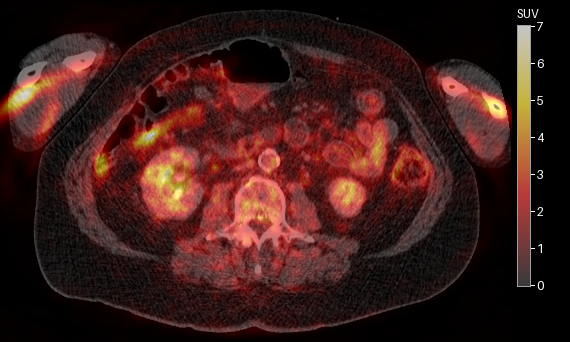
FDG PET/CT, transverse slice; PET fused with CT.
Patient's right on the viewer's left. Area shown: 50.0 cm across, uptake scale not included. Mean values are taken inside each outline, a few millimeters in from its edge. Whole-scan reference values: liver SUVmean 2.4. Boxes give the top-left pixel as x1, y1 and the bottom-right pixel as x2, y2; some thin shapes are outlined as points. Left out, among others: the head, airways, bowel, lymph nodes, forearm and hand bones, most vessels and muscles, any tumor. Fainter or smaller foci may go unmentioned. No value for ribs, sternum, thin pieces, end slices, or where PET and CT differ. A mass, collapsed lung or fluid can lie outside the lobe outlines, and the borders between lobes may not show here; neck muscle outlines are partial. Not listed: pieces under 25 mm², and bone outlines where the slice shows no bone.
The slice passes through the abdomen.
[{"structure": "left kidney", "location": "x1=329 y1=178 x2=365 y2=217", "uptake": "SUVmean 3.3, above the liver"}, {"structure": "right kidney", "location": "x1=140 y1=145 x2=203 y2=218", "uptake": "SUVmean 3.2, above the liver"}, {"structure": "aorta", "location": "x1=258 y1=148 x2=279 y2=171", "uptake": "SUVmean 2.7, similar to the liver"}, {"structure": "inferior vena cava", "location": "x1=240 y1=161 x2=253 y2=169"}, {"structure": "left deep back muscles", "location": "x1=266 y1=242 x2=342 y2=286", "uptake": "SUVmean 1.1"}, {"structure": "right deep back muscles", "location": "x1=177 y1=241 x2=253 y2=286", "uptake": "SUVmean 1.3"}, {"structure": "left psoas", "location": "x1=289 y1=184 x2=319 y2=229", "uptake": "SUVmean 1.6"}, {"structure": "right psoas", "location": "x1=201 y1=184 x2=227 y2=227", "uptake": "SUVmean 2.3"}, {"structure": "vertebrae (parts of two levels)", "location": "outline 251,178 268,179 280,188 285,202 285,223 295,232 310,236 313,241 302,237 286,240 280,234 264,238 258,248 251,235 231,240 225,235 206,238 234,221 235,196 and x1=243 y1=236 x2=250 y2=244", "uptake": "SUVmean 2.9"}]
Increased uptake in or close to the left kidney lies at x1=340 y1=183 x2=345 y2=189 and x1=344 y1=183 x2=353 y2=203; highest among them: peak SUV 5.2 in this picture. Increased uptake in or close to the right kidney lies at x1=146 y1=165 x2=186 y2=209; peak SUV 6.3 in this picture.
A focus of increased uptake lies in or next to an elbow, forearm or hand, at x1=5 y1=81 x2=47 y2=110; peak above SUV 7, the top of the scale. A focus of increased uptake lies in or next to an elbow, forearm or hand, at x1=484 y1=99 x2=504 y2=116; peak SUV 6.2 in this picture.
There is also increased uptake at x1=135 y1=128 x2=160 y2=145 and x1=96 y1=156 x2=106 y2=173 (brightest of these: peak above SUV 7, the top of the scale), outside the named organs.